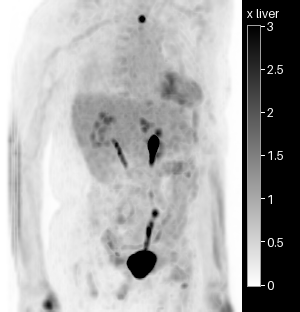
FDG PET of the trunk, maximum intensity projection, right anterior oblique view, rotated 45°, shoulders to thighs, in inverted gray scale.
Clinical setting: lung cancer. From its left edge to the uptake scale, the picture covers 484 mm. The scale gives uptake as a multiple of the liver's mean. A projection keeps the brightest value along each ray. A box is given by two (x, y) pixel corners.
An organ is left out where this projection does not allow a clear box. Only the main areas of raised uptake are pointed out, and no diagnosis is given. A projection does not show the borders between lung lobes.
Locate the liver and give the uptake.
At (70, 91)-(195, 185); projected value about 1.1 x the liver's mean.
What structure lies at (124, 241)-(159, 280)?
Urinary bladder, peak above 3 times the liver's mean, the top of the scale.
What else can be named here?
Left kidney: (134, 111)-(173, 172); peak above 3 times the liver's mean, the top of the scale
Right kidney: (83, 101)-(125, 175); peak above 3 times the liver's mean, the top of the scale
Heart: (130, 64)-(204, 112); peak uptake 2.1 times the liver's mean
There is a focus of increased uptake in the chest, left of the midline (peak above 3 times the liver's mean, the top of the scale), at (137, 14)-(146, 22). There is a focus of increased uptake in or next to an elbow, forearm or hand (peak uptake 2.8 times the liver's mean), at (44, 299)-(53, 310).
There is also increased uptake at (145, 221)-(154, 243) and (151, 209)-(158, 217) on this projection (highest among them: peak above 3 times the liver's mean, the top of the scale).